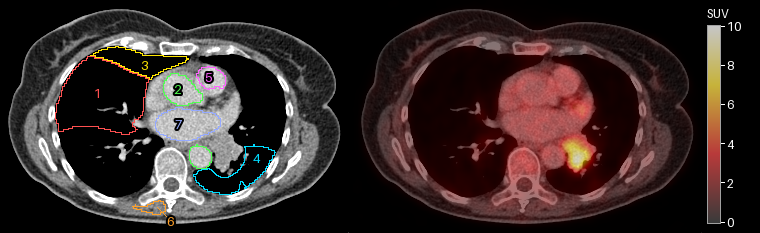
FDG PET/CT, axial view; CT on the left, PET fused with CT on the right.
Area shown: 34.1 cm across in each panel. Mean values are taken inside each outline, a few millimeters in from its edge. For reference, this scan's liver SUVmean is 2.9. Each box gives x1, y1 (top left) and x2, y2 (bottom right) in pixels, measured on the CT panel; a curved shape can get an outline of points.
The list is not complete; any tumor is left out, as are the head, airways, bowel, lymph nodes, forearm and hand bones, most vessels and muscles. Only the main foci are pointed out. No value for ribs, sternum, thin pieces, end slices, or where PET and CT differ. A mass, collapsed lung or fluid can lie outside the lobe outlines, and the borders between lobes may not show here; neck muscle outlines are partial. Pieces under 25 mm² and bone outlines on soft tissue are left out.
Chest.
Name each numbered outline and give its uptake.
1: right middle lobe, SUVmean about 0.6, well below the liver
2: aorta, SUVmean about 2.3, below the liver
3: right upper lobe, SUVmean about 0.6, well below the liver
4: left lower lobe, SUVmean about 0.9, well below the liver
5: right ventricular outflow tract at its junction with the pulmonary artery, SUVmean about 2.6, similar to the liver
6: right deep back muscles
7: left atrium, SUVmean about 2.4, below the liver
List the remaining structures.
Right lower lobe: x1=59 y1=127 x2=163 y2=196; SUVmean about 0.8, well below the liver
Left upper lobe: x1=201 y1=55 x2=285 y2=151; SUVmean about 0.6, well below the liver
Right atrium: x1=146 y1=76 x2=162 y2=106; SUVmean about 2.3, below the liver
Pulmonary artery: x1=209 y1=87 x2=222 y2=94
Left deep back muscles: x1=175 y1=200 x2=214 y2=214; SUVmean about 1.2
Left scapula: x1=273 y1=152 x2=300 y2=181
Right scapula: x1=39 y1=138 x2=55 y2=169
Sternum: x1=158 y1=42 x2=196 y2=54
Vertebrae (parts of two levels): x1=139 y1=147 x2=203 y2=205 and x1=166 y1=200 x2=174 y2=206; SUVmean about 2.6
Right ribs: x1=104 y1=40 x2=122 y2=46 and x1=59 y1=64 x2=74 y2=83 and x1=49 y1=107 x2=54 y2=122 and x1=53 y1=133 x2=60 y2=148 and x1=62 y1=160 x2=74 y2=180 and x1=151 y1=177 x2=155 y2=185 and x1=89 y1=192 x2=115 y2=203
Left ribs: x1=229 y1=46 x2=249 y2=57 and x1=278 y1=76 x2=288 y2=91 and x1=286 y1=103 x2=292 y2=115 and x1=283 y1=129 x2=288 y2=145 and x1=267 y1=158 x2=277 y2=177 and x1=227 y1=189 x2=251 y2=200
There is a focus of increased uptake in the chest, left of the midline, next to the left lower lobe and the aorta (peak SUV 9.4 in this picture), at x1=209 y1=138 x2=238 y2=170.